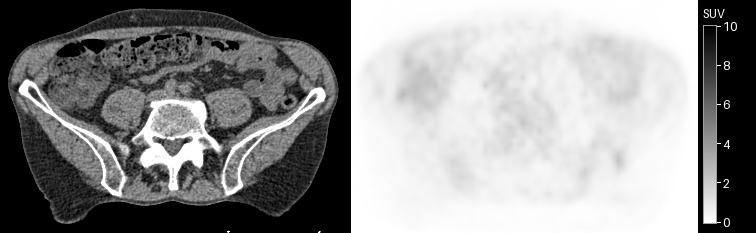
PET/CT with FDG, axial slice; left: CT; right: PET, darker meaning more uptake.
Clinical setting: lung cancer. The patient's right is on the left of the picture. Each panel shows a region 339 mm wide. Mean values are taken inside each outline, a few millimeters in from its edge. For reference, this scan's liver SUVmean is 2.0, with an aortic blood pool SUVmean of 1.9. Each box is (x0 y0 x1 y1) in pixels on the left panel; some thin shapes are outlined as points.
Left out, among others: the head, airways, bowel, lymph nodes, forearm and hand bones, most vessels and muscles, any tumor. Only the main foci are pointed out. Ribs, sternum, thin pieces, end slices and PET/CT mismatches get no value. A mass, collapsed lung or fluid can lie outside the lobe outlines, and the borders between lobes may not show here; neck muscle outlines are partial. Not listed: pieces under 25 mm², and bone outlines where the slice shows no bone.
The slice passes through the pelvis.
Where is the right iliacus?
At (57 111 103 133).
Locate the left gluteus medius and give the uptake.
Outline 308,111 313,112 312,120 283,156 256,176 245,176 245,163 256,147; SUVmean about 0.9.
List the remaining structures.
Left common iliac artery: (179 83 192 94)
Left psoas: (208 89 249 123); SUVmean about 0.6
Right common iliac vein: (147 91 163 102)
Left ilium: outline 314,87 323,89 324,99 290,125 262,137 241,163 241,187 227,196 222,185 222,171 231,147 254,132 286,120; SUVmean about 1.1
Right psoas: (102 89 143 126); SUVmean about 0.6
Right common iliac artery: (164 80 176 91)
Right gluteus medius: outline 36,109 86,144 99,164 96,176 85,173 57,150 37,120; SUVmean about 0.7
Sacrum: (117 143 129 154)
Vertebra: (133 100 216 188); SUVmean about 1.3
Right deep back muscles: (127 168 167 199); SUVmean about 0.5
Left iliacus: outline 268,115 284,116 244,136 237,136 248,124
Left common iliac vein: (164 92 176 97)
Right ilium: outline 23,80 33,81 41,96 60,117 107,141 126,177 121,196 111,194 102,185 102,164 90,144 20,93; SUVmean about 1.1
Left deep back muscles: (180 169 218 199); SUVmean about 0.5